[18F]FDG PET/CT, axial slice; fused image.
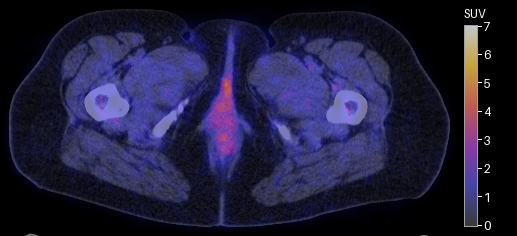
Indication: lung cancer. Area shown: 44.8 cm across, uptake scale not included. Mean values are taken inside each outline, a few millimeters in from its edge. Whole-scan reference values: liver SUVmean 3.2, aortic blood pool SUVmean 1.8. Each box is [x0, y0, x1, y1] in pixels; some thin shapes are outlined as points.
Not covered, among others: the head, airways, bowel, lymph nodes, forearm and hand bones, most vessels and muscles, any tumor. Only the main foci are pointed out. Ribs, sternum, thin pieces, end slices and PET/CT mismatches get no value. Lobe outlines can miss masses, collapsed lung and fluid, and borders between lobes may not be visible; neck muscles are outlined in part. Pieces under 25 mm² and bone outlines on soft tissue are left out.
Pelvis.
On this slice:
- Left gluteus maximus: [257, 134, 382, 203]; SUVmean 0.7
- Right gluteus maximus: [68, 130, 185, 198]; SUVmean 0.7
- Left ischium: [277, 124, 290, 140]
- Right inferior pubic (ischiopubic) ramus and ischium: outline 180,104 182,105 181,112 176,114 176,118 162,135 155,137 152,132 155,125 171,111 177,110
- Left femur: [327, 90, 367, 123]; SUVmean 1.3
- Right femur: [84, 83, 128, 120]; SUVmean 1.3